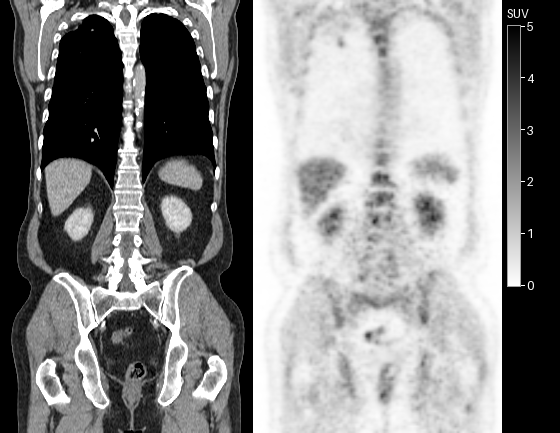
PET/CT with FDG, coronal slice; left: CT; right: PET, darker meaning more uptake.
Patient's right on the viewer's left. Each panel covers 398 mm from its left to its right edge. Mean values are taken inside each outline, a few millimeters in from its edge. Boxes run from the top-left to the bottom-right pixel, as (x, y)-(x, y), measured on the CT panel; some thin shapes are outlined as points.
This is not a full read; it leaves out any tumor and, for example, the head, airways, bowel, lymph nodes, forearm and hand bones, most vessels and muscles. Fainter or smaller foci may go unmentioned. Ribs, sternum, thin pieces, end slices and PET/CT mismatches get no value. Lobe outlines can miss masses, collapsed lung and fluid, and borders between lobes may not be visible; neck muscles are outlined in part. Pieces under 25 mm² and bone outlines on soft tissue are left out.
The plane lies in the back part of the trunk.
Outlined structures:
- Left kidney: (161, 195)-(191, 231); SUVmean about 2.8
- Right kidney: (64, 208)-(92, 239); SUVmean about 2.4
- Liver: (45, 159)-(91, 215); SUVmean about 2.2
- Left lower lobe: (141, 58)-(214, 181); SUVmean about 0.3
- Right lower lobe: (40, 69)-(121, 186); SUVmean about 0.4
- Left upper lobe: (140, 13)-(197, 63); SUVmean about 0.4
- Right upper lobe: (52, 15)-(122, 93); SUVmean about 0.4
- Spleen: (158, 159)-(201, 188); SUVmean about 1.5
- Aorta: (132, 64)-(145, 126); SUVmean about 1.3
- Right deep back muscles: (108, 0)-(113, 1)
- Left gluteus medius: (179, 276)-(228, 353); SUVmean about 0.9
- Right gluteus medius: (31, 279)-(72, 363); SUVmean about 0.9
- Left gluteus minimus: (188, 341)-(197, 351)
- Right gluteus minimus: (59, 352)-(70, 361)
- Left psoas: (143, 208)-(160, 252); SUVmean about 1.1
- Right psoas: (92, 208)-(111, 258); SUVmean about 1.0
- Left hip bone: (158, 266)-(191, 406); SUVmean about 1.6
- Right hip bone: outline (60, 272) (66, 272) (89, 291) (89, 303) (91, 304) (91, 312) (96, 325) (87, 332) (86, 338) (95, 356) (98, 367) (98, 380) (107, 399) (107, 404) (103, 408) (95, 406) (85, 395) (82, 383) (83, 373) (76, 365) (74, 357) (75, 349) (81, 342) (81, 336) (73, 298) (65, 286) (57, 282) (55, 278) (52, 278); SUVmean about 1.5
- Sacrum: (90, 281)-(163, 323); SUVmean about 1.8
- Left femur: (193, 356)-(226, 400); SUVmean about 0.6
- Right femur: (36, 360)-(69, 404); SUVmean about 0.7
- Left scapula: outline (186, 0) (213, 0) (211, 2) (210, 21) (216, 64) (214, 78) (211, 76) (214, 70) (214, 58) (209, 22) (198, 8) (188, 5); SUVmean about 1.5
- Right scapula: outline (40, 0) (62, 0) (62, 5) (49, 13) (42, 24) (40, 32) (39, 66) (43, 78) (38, 76) (38, 39) (41, 25); SUVmean about 1.3
- Vertebrae (parts of 18 levels): (118, 0)-(129, 3) and (139, 0)-(147, 5) and (99, 2)-(107, 6) and (112, 6)-(121, 14) and (127, 6)-(135, 14) and (113, 13)-(135, 33) and (118, 32)-(136, 46) and (121, 47)-(135, 61) and (122, 60)-(133, 74) and (125, 75)-(131, 80) and (126, 84)-(130, 87) and (124, 101)-(131, 102) and (123, 105)-(126, 108) and (128, 105)-(131, 108) and (124, 114)-(133, 119) and (124, 122)-(133, 136) and (118, 137)-(135, 151) and (118, 154)-(138, 168) and (116, 171)-(141, 186) and (113, 191)-(142, 209) and (114, 212)-(141, 230) and (112, 234)-(119, 245) and (134, 234)-(140, 246) and outline (115, 247) (117, 247) (119, 258) (122, 259) (121, 265) (117, 268) (117, 273) (114, 269) (115, 264) (112, 260) (103, 260) (104, 257) (106, 259) (110, 256) and (128, 249)-(149, 273) and outline (137, 264) (140, 264) (143, 273) (146, 276) (149, 276) (140, 276) (138, 282) (135, 284) (129, 274) (134, 277) (136, 276) and (99, 266)-(121, 284); SUVmean about 2.4
- Right ribs: (71, 13)-(86, 20) and (97, 13)-(113, 21) and (59, 22)-(66, 29) and (54, 34)-(59, 42) and (52, 49)-(58, 59) and (47, 67)-(54, 80) and (45, 88)-(50, 100) and (43, 109)-(47, 121) and (38, 135)-(42, 147) and (37, 167)-(39, 179) and (38, 202)-(40, 211)
- Left ribs: (137, 7)-(177, 20) and (183, 19)-(191, 25) and (191, 30)-(197, 38) and (197, 47)-(202, 57) and (201, 66)-(206, 76) and (207, 86)-(211, 98) and (209, 111)-(213, 123) and (212, 137)-(216, 147) and (214, 167)-(218, 177) and (212, 202)-(215, 211)